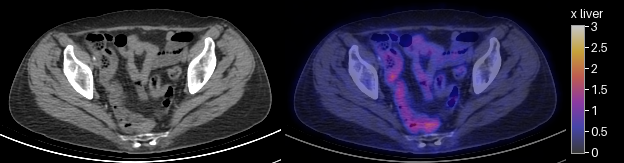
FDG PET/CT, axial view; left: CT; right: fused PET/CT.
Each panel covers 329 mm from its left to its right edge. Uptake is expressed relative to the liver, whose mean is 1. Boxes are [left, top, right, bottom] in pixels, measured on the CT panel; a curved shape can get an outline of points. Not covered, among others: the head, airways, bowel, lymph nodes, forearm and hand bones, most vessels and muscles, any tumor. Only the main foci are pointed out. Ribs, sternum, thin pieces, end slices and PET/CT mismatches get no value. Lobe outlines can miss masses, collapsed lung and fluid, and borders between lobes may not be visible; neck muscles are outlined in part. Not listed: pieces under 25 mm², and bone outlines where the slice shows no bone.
Pelvic level.
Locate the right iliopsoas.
Outline 61,37 68,38 87,53 92,62 91,65 87,66 82,63 76,57 72,48 60,41.
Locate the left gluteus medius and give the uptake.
Outline 232,38 239,39 246,48 251,59 250,69 233,87 205,98 207,90 236,61 231,47; mean uptake 0.3 times the liver's.
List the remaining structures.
Coccyx or lowest sacrum: [121, 132, 167, 146]
Right gluteus minimus: outline 50,46 56,47 58,66 75,92 59,83 48,68 46,59; mean uptake 0.3 times the liver's
Right external iliac vein: [94, 59, 100, 68]
Right external iliac or femoral artery: [93, 55, 96, 60]
Left external iliac vein: [180, 52, 186, 61]
Left gluteus maximus: outline 240,82 244,86 243,92 231,106 182,134 175,133 175,128 185,118 223,96; mean uptake 0.3 times the liver's
Right ilium: [64, 46, 92, 98]; mean uptake 0.5 times the liver's
Right gluteus maximus: outline 33,87 98,120 120,140 113,141 48,113 35,101; mean uptake 0.3 times the liver's
Left ilium: [188, 38, 215, 93]; mean uptake 0.4 times the liver's
Right gluteus medius: [29, 46, 60, 94]; mean uptake 0.3 times the liver's
Left gluteus minimus: outline 225,38 230,40 230,63 220,77 207,87 206,84 221,58 220,43; mean uptake 0.3 times the liver's
Left iliopsoas: outline 210,28 217,30 216,35 208,37 201,51 195,57 188,59 186,53